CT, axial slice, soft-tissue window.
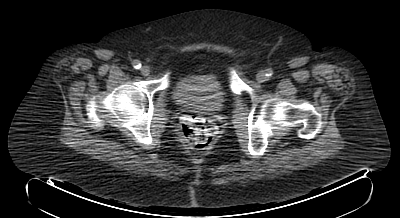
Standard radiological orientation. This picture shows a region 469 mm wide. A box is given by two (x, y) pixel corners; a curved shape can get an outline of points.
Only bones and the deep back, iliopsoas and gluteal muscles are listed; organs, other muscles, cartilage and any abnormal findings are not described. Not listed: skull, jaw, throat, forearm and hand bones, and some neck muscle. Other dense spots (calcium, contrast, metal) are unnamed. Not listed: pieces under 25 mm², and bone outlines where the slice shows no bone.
Pelvic level.
Left acetabulum and ischium: (248, 109)-(272, 156). Left superior pubic ramus: (231, 72)-(250, 94). Right hip bone around the acetabulum at outline (165, 75) (167, 86) (154, 93) (151, 100) (151, 142) (138, 142) (123, 123) (138, 116) (148, 104) (148, 98) (133, 84) (157, 80). Left femur: (260, 98)-(322, 137). Right femur at (102, 83)-(144, 123) and (88, 99)-(102, 126). Left gluteus maximus: outline (329, 131) (335, 133) (337, 147) (331, 154) (313, 164) (261, 180) (227, 185) (215, 182) (217, 170) (224, 166) (258, 161) (302, 147). The right gluteus maximus is at outline (71, 125) (100, 140) (160, 160) (173, 166) (178, 173) (170, 179) (133, 173) (79, 151) (65, 140) (65, 132). Right gluteus medius: (68, 90)-(90, 125). Left iliopsoas: (278, 80)-(298, 99). Right iliopsoas at (109, 66)-(127, 80).